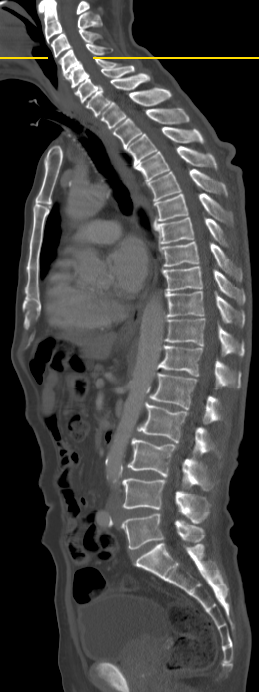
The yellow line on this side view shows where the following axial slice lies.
The line crosses the C4 vertebral body.
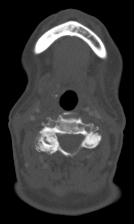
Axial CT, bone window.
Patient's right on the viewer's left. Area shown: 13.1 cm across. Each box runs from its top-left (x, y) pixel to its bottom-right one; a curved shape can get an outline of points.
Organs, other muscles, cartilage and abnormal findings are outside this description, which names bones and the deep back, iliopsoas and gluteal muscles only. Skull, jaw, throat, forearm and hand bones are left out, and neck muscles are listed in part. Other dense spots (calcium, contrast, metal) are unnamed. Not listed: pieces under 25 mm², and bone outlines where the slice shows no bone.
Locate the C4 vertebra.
At (38, 116) to (100, 150).
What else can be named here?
Part of C5: (36, 136) to (69, 155)